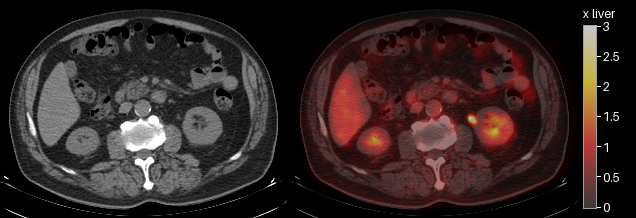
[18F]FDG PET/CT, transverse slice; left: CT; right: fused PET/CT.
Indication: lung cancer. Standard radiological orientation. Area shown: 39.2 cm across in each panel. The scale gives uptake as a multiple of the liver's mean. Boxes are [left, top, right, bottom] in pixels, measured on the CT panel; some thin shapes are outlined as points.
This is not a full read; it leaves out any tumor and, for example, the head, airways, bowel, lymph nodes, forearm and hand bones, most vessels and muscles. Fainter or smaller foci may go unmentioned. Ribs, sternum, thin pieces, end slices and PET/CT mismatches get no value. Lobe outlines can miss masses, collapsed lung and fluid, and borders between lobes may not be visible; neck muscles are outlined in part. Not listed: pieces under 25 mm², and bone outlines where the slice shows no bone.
Abdominal level.
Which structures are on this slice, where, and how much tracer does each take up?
[{"structure": "gallbladder", "location": "[64, 61, 76, 76]"}, {"structure": "left kidney", "location": "[183, 107, 221, 144]", "uptake": "mean uptake 1.1 times the liver's"}, {"structure": "right kidney", "location": "[66, 126, 99, 154]", "uptake": "mean uptake 0.9 times the liver's"}, {"structure": "liver", "location": "[37, 63, 79, 145]", "uptake": "here 1.0 times the whole liver's mean"}, {"structure": "pancreas", "location": "[122, 79, 147, 98]", "uptake": "mean uptake 0.5 times the liver's"}, {"structure": "aorta", "location": "[135, 100, 150, 115]", "uptake": "mean uptake 0.7 times the liver's"}, {"structure": "inferior vena cava", "location": "[119, 102, 131, 112]"}, {"structure": "left deep back muscles", "location": "[151, 161, 197, 192]", "uptake": "mean uptake 0.3 times the liver's"}, {"structure": "right deep back muscles", "location": "[92, 167, 142, 194]", "uptake": "mean uptake 0.3 times the liver's"}, {"structure": "left psoas", "location": "[165, 126, 179, 151]", "uptake": "mean uptake 0.2 times the liver's"}, {"structure": "right psoas", "location": "[107, 131, 124, 158]", "uptake": "mean uptake 0.2 times the liver's"}, {"structure": "vertebrae (parts of two levels)", "location": "[122, 120, 146, 129] and [127, 136, 163, 150] and outline 148,158 153,160 147,167 147,178 151,183 150,188 144,186 146,177 143,168 135,163 137,159 144,161"}, {"structure": "right ribs", "location": "[31, 125, 35, 135] and [60, 166, 74, 173]"}, {"structure": "left rib", "location": "[230, 154, 239, 159]"}]
Increased uptake in or close to the left kidney lies at [177, 116, 183, 122] and [201, 129, 205, 133]; brightest of these: peak over 3 x liver, where the scale ends.